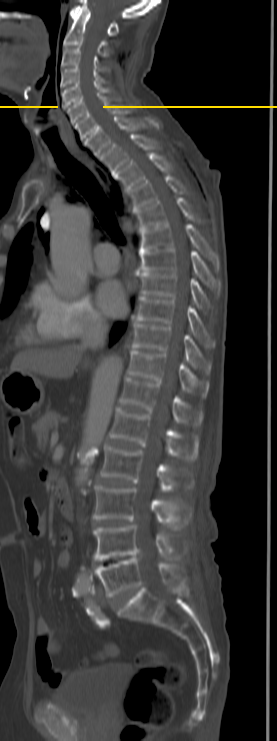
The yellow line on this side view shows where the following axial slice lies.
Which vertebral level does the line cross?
The slice is at C6.
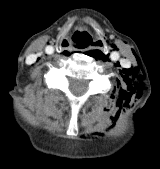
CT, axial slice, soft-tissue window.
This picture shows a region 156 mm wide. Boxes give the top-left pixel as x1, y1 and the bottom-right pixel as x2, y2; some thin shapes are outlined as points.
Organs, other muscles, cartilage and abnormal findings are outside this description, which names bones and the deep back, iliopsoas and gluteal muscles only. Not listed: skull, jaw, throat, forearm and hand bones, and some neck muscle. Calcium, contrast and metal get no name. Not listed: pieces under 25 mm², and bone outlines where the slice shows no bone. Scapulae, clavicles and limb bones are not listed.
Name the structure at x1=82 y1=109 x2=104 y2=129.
Left paraspinal muscles (part).
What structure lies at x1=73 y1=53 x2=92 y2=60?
Part of C5.
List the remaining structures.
C6: x1=45 y1=60 x2=112 y2=102
Right paraspinal muscles (part): x1=36 y1=96 x2=61 y2=123
Part of C7: x1=67 y1=103 x2=82 y2=135